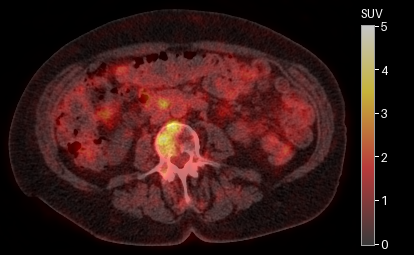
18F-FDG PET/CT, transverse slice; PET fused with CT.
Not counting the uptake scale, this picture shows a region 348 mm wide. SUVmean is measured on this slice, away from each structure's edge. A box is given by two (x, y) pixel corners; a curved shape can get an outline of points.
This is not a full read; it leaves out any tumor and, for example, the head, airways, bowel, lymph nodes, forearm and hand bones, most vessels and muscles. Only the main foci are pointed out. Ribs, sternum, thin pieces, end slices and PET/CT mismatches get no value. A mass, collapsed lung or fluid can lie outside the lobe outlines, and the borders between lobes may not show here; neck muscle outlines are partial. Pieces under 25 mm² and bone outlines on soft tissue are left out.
The slice passes through the abdomen.
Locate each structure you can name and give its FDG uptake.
Structures:
Left kidney: (227, 123)-(249, 142)
Right kidney: (109, 127)-(131, 162)
Aorta: (170, 103)-(186, 117)
IVC: (150, 109)-(169, 123)
Left paraspinal muscles: (193, 172)-(254, 219); mean SUV 0.6
Right paraspinal muscles: (116, 183)-(181, 220); mean SUV 0.6
Left psoas muscle: (205, 124)-(231, 159); mean SUV 0.6
Right psoas muscle: (135, 134)-(152, 168); mean SUV 0.9
Vertebrae (parts of two levels): outline (170, 123) (191, 127) (197, 135) (198, 154) (218, 163) (218, 166) (204, 163) (186, 171) (184, 182) (189, 200) (185, 200) (184, 184) (175, 171) (170, 171) (163, 180) (158, 171) (138, 177) (151, 171) (161, 160) (155, 141) (162, 127) and (189, 169)-(197, 176) and (169, 174)-(174, 180); mean SUV 2.3